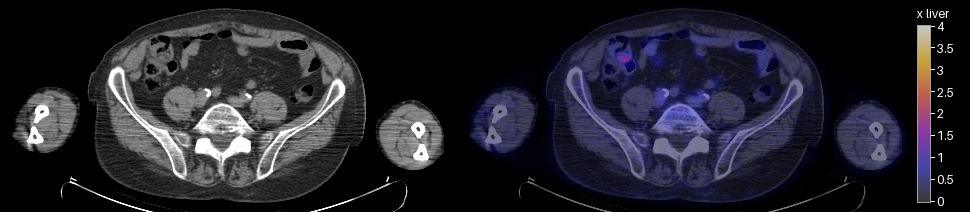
FDG PET/CT, axial view; CT on the left, PET fused with CT on the right.
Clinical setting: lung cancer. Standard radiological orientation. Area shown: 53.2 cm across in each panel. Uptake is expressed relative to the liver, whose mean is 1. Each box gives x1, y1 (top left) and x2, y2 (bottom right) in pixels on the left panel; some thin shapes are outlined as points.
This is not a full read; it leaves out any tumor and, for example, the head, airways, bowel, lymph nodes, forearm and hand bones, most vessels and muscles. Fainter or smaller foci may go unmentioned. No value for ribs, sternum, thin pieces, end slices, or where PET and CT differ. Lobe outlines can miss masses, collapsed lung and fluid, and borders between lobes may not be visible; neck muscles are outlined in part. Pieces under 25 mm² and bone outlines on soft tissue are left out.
Pelvis.
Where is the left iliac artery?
At x1=241 y1=93 x2=251 y2=101.
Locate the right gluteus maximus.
At x1=148 y1=167 x2=162 y2=174.
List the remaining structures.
Right iliac artery: x1=199 y1=89 x2=209 y2=96
Right psoas: x1=164 y1=87 x2=194 y2=119; mean uptake 0.3 times the liver's
Right gluteus medius: outline 108,95 160,146 168,160 166,165 132,150 119,140 111,123; mean uptake 0.3 times the liver's
Right iliacus: x1=137 y1=109 x2=164 y2=126
Right ilium: outline 117,67 123,70 126,94 134,110 153,127 165,130 181,151 186,170 184,178 173,171 162,144 136,120 112,91 109,76; mean uptake 0.3 times the liver's
Vertebra: x1=195 y1=104 x2=252 y2=133 and outline 236,140 244,146 245,151 227,156 222,162 221,172 216,158 200,152 200,148 208,143 222,153; mean uptake 0.7 times the liver's
Left ilium: outline 336,79 343,85 343,94 315,122 288,137 277,151 271,172 258,179 257,169 264,152 281,131 299,126 318,113; mean uptake 0.3 times the liver's
Right deep back muscles: x1=189 y1=155 x2=217 y2=185; mean uptake 0.3 times the liver's
Right iliac vein: x1=195 y1=95 x2=205 y2=107
Left iliac vein: x1=228 y1=96 x2=244 y2=107
Sacrum: x1=175 y1=133 x2=188 y2=145
Left iliacus: outline 324,95 321,105 309,118 292,126 279,129 282,125 311,109
Left deep back muscles: x1=228 y1=157 x2=253 y2=185; mean uptake 0.2 times the liver's
Left psoas: x1=250 y1=92 x2=284 y2=121; mean uptake 0.2 times the liver's
Left gluteus medius: outline 337,103 340,104 340,114 327,142 291,163 279,165 278,157 286,144 315,125; mean uptake 0.2 times the liver's